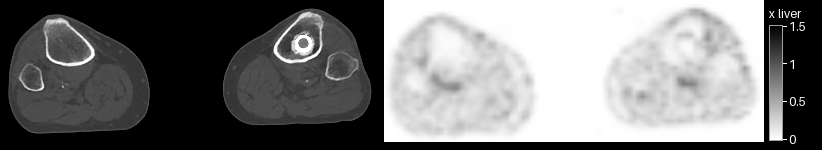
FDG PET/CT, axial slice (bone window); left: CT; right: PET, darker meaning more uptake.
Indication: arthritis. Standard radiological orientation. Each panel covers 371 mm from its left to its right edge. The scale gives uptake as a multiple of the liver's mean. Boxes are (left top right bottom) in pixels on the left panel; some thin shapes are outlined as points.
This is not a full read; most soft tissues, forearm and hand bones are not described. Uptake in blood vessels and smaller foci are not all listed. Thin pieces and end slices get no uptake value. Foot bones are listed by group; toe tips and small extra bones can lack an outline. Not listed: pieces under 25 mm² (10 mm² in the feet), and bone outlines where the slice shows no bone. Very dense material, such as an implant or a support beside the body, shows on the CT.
At or near the knees.
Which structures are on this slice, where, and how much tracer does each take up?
Structures:
Left fibula: (325 52 356 80); mean uptake 0.1 times the liver's
Right fibula: (18 65 43 91); mean uptake 0.1 times the liver's
Left tibia: (275 11 324 64); mean uptake 0.1 times the liver's
Right tibia: (43 17 94 67); mean uptake 0.1 times the liver's